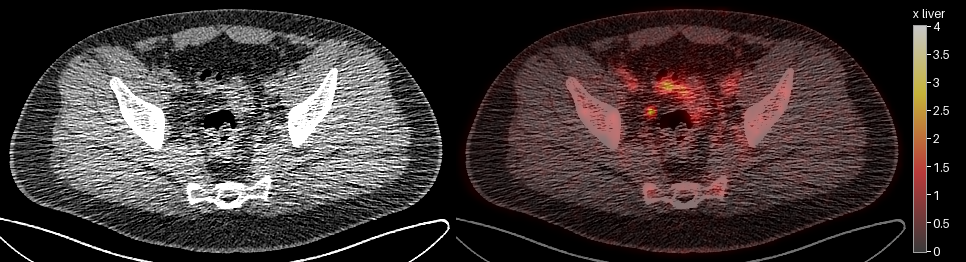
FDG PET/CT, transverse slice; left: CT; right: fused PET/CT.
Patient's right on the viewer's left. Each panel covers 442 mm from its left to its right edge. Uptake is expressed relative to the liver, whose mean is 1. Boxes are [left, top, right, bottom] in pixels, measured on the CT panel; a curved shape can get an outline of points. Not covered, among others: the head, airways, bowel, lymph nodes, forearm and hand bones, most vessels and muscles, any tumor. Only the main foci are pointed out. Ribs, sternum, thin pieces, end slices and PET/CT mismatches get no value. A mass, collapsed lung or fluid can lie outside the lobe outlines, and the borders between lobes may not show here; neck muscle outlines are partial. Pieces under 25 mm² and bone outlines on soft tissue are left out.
Pelvic level.
Outlined structures:
- Left external iliac artery: [277, 69, 284, 75]
- Right external iliac artery: [160, 67, 170, 75]
- Left external iliac vein: [265, 75, 279, 97]; mean uptake 1.1 times the liver's
- Right external iliac vein: [168, 75, 182, 92]
- Left gluteus maximus: [271, 138, 404, 211]; mean uptake 0.2 times the liver's
- Right gluteus maximus: [56, 136, 184, 214]; mean uptake 0.2 times the liver's
- Left gluteus medius: [314, 56, 401, 154]; mean uptake 0.3 times the liver's
- Right gluteus medius: [60, 70, 110, 145]; mean uptake 0.2 times the liver's
- Left gluteus minimus: [326, 66, 355, 126]; mean uptake 0.2 times the liver's
- Right gluteus minimus: outline 94,70 104,76 111,101 122,120 135,133 136,140 120,134 103,117 89,83; mean uptake 0.2 times the liver's
- Left iliopsoas: [280, 42, 336, 103]; mean uptake 0.4 times the liver's
- Right iliopsoas: [106, 50, 167, 105]; mean uptake 0.3 times the liver's
- Left ilium: [288, 67, 338, 146]; mean uptake 0.7 times the liver's
- Right ilium: [109, 76, 164, 149]; mean uptake 0.7 times the liver's
- Sacrum: [186, 175, 272, 208]; mean uptake 0.6 times the liver's
There is increased uptake outside the named organs at [207, 82, 217, 89] and [192, 109, 198, 114] (highest among them: peak uptake 2.8 times the liver's mean).